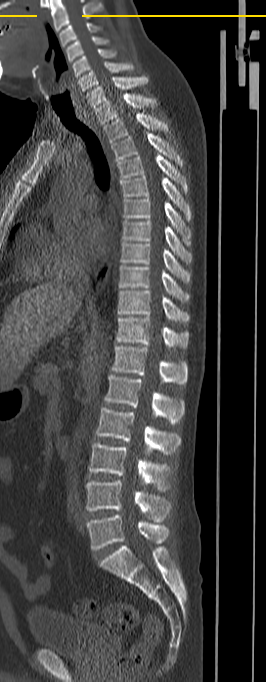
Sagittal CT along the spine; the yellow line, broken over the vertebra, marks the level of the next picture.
Level: C2.
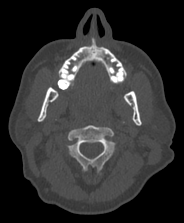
Transverse CT slice, bone window.
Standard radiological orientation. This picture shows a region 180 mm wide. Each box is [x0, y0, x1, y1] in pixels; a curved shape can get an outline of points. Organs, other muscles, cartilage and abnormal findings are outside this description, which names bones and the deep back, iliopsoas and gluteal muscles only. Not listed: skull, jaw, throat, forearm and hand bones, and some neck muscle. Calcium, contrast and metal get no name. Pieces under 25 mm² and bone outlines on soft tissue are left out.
[{"structure": "C2 vertebra", "location": "[68, 125, 113, 172]"}]